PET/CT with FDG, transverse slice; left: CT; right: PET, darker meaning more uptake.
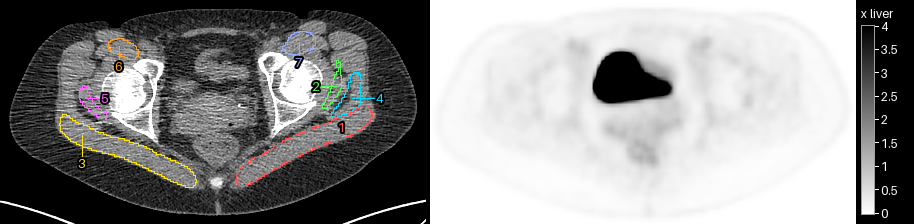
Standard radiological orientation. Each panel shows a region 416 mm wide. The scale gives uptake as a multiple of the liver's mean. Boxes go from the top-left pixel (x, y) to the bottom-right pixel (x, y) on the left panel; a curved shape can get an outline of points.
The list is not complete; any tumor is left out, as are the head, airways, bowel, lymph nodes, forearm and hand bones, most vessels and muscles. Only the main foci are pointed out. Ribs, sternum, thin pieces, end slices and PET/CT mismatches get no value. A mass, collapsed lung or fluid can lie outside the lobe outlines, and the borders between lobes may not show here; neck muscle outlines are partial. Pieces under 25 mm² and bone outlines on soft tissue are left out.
Pelvis.
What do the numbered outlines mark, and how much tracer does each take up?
1: left gluteus maximus, about 0.2 x liver
2: left gluteus minimus
3: right gluteus maximus, about 0.2 x liver
4: left gluteus medius, about 0.3 x liver
5: right gluteus minimus
6: right iliopsoas muscle, about 0.3 x liver
7: left iliopsoas muscle, about 0.3 x liver
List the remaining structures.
Bladder: (174, 79) to (193, 92)
Left femoral artery: (271, 37) to (280, 44)
Right femoral artery: (139, 40) to (147, 48)
Left external iliac or femoral vein: (264, 40) to (275, 50)
Right femoral vein: (147, 45) to (156, 54)
Right gluteus medius: (59, 66) to (87, 122); about 0.3 x liver
Left pelvic bone around the acetabulum: outline (264, 52) (278, 52) (287, 58) (286, 67) (276, 75) (277, 85) (281, 82) (281, 87) (290, 97) (312, 98) (315, 102) (304, 116) (285, 125) (273, 136) (273, 98) (267, 77) (257, 62); about 0.5 x liver
Right pelvic bone around the acetabulum: (113, 58) to (163, 139); about 0.5 x liver
Coccyx or lowest sacrum: (211, 177) to (221, 187)
Left femur: (279, 58) to (322, 103); about 0.3 x liver
Right femur: (101, 67) to (145, 112); about 0.3 x liver
Increased uptake in or close to the bladder lies at (163, 51) to (242, 103); peak above the display maximum of 4 x liver. The bladder's uptake reaches beyond its CT outline.